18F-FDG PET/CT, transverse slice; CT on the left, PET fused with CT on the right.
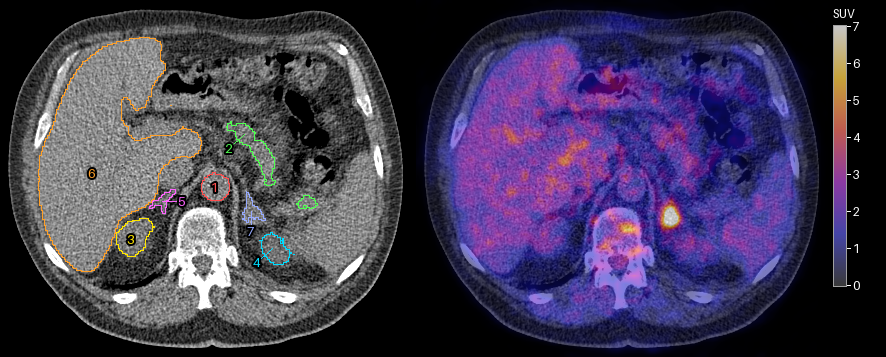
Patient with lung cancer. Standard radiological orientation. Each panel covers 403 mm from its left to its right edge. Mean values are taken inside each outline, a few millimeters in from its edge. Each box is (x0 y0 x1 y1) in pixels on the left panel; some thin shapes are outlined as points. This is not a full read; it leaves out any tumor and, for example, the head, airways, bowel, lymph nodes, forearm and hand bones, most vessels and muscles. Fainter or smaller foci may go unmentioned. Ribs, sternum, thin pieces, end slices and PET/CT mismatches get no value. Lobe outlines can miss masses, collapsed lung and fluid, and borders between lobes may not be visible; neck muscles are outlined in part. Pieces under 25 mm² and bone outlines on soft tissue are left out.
Abdomen.
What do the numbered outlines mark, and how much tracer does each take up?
1: aorta, SUVmean 2.0
2: pancreas
3: right kidney, SUVmean 2.2
4: left kidney
5: right adrenal gland
6: liver, SUVmean 2.5
7: left adrenal gland, overlapped by the focus
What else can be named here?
Gallbladder: (122 98 134 111)
Spleen: (284 152 374 271); SUVmean 1.9
Stomach: (155 61 255 111) and (269 126 283 153); SUVmean 2.4
Inferior vena cava: (159 157 192 187); SUVmean 2.8
Portal and splenic vein: (132 120 180 139); SUVmean 2.3
Left deep back muscles: (213 280 283 324); SUVmean 1.1
Right deep back muscles: (129 282 195 322); SUVmean 1.6
Vertebrae (parts of two levels): (176 208 229 287) and (189 274 223 308); SUVmean 2.6 away from the focus
Right ribs: (36 114 49 147) and (44 243 66 270) and (169 254 178 270) and (113 294 134 302)
Left ribs: (358 95 371 113) and (375 146 382 174) and (227 247 237 264) and (338 255 363 281) and (272 292 295 302)
Focal uptake over the left adrenal gland, at (245 201 264 228): peak above SUV 7, the top of the scale. Focal uptake in the spine, at (203 223 221 232): peak SUV 6.1 in this picture.